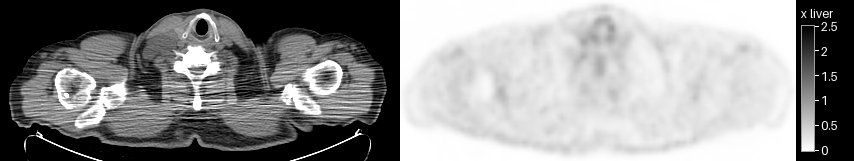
PET/CT with FDG, axial view; left: CT; right: PET, darker meaning more uptake.
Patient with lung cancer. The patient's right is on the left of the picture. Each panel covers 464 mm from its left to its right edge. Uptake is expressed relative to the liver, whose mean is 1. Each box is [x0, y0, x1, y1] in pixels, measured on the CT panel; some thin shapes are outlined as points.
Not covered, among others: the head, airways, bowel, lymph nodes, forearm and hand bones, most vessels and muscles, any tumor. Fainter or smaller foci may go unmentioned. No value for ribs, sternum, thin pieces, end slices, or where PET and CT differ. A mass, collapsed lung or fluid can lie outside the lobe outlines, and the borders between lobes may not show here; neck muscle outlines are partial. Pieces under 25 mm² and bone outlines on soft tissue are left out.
Lower neck.
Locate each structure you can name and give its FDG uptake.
Left paraspinal muscles (part), [205, 82, 220, 104], about 0.5 x liver. The right paraspinal muscles (part) are at [167, 78, 187, 103], about 0.4 x liver. The left clavicle is at [283, 85, 293, 103]. The right clavicle is at [101, 83, 125, 106], about 0.4 x liver. Left humerus, [304, 61, 342, 94], about 0.3 x liver. The right humerus is at [55, 68, 94, 109], about 0.2 x liver. Left scapula, [293, 85, 319, 113], about 0.3 x liver. Right scapula [77, 93, 104, 126]: about 0.3 x liver. Cervical vertebrae (parts of two levels) [175, 46, 215, 65] and [174, 62, 186, 68] and [204, 62, 219, 73] and [176, 69, 215, 84] and [193, 96, 200, 109]: about 0.6 x liver.